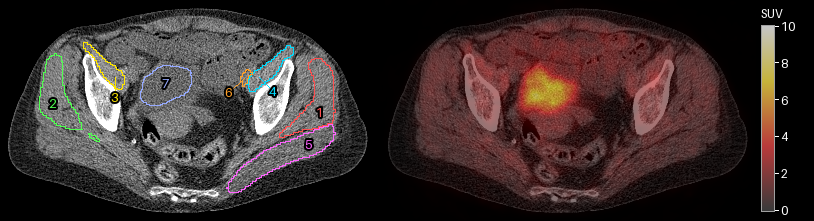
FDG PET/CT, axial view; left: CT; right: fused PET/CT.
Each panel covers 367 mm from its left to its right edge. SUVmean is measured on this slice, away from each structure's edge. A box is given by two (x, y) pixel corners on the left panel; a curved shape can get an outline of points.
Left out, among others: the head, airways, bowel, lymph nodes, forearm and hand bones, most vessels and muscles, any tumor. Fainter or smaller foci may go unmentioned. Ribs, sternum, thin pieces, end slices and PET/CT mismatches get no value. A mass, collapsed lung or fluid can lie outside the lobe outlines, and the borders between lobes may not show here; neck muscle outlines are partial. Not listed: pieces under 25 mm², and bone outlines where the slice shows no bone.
Pelvis.
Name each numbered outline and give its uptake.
1: left gluteus medius, SUVmean 1.1
2: right gluteus medius, SUVmean 1.2
3: right iliopsoas, SUVmean 2.0
4: left iliopsoas, SUVmean 1.6
5: left gluteus maximus, SUVmean 0.8
6: left external iliac vein
7: urinary bladder, peak SUV 7.8 in this picture
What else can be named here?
Left external iliac artery: (249, 64)-(256, 71)
Right external iliac artery: (123, 65)-(130, 72)
Right external iliac vein: (128, 70)-(138, 81)
Right gluteus maximus: outline (40, 115) (69, 135) (105, 150) (132, 167) (147, 187) (147, 194) (139, 194) (121, 181) (81, 163) (43, 151) (37, 140); SUVmean 0.9
Left gluteus minimus: outline (300, 59) (307, 61) (307, 97) (292, 120) (279, 128) (296, 89) (296, 67); SUVmean 1.0
Right gluteus minimus: (65, 52)-(93, 120); SUVmean 1.2
Left ilium: (253, 59)-(293, 134); SUVmean 1.6
Right ilium: (83, 53)-(119, 131); SUVmean 1.6
Sacrum: (151, 187)-(218, 201)